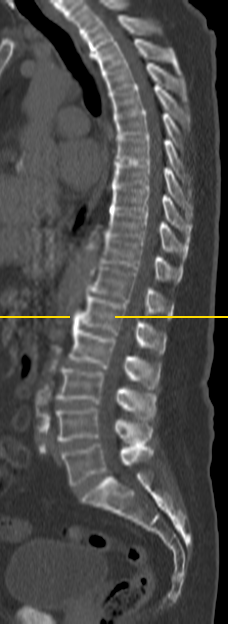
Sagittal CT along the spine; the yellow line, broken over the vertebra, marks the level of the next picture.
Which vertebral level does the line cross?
The slice is at L1.
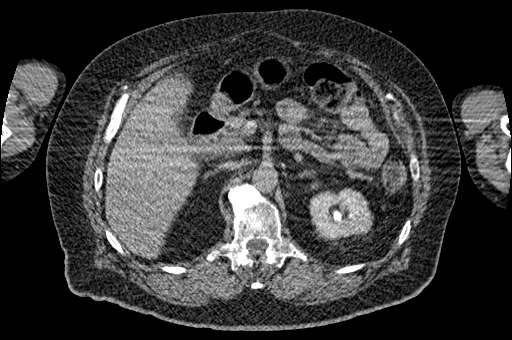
Transverse CT slice, soft-tissue window.
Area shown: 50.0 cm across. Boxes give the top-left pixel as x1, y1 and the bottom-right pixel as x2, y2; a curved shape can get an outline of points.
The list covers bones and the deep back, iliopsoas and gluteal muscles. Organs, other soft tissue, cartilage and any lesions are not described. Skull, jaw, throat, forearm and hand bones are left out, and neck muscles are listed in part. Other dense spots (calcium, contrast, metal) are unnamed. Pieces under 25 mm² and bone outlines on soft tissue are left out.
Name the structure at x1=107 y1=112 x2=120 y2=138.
Right 9th rib.
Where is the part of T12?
At x1=252 y1=282 x2=262 y2=288 and x1=243 y1=258 x2=251 y2=263.
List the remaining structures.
Right 12th rib: x1=163 y1=267 x2=183 y2=272
Left 12th rib: x1=340 y1=264 x2=364 y2=272
L1 vertebra: outline 246,184 276,207 280,240 305,258 286,255 282,265 277,266 266,252 269,242 263,237 247,239 247,254 236,269 232,269 228,255 208,258 212,252 234,240 237,216 228,195 235,187
Left 11th rib: x1=400 y1=221 x2=410 y2=243
Left deep back muscles: x1=268 y1=261 x2=337 y2=298
Right deep back muscles: x1=152 y1=264 x2=247 y2=301
Left 10th rib: x1=411 y1=156 x2=419 y2=178
Right 10th rib: x1=95 y1=169 x2=102 y2=188
Right 11th rib: x1=106 y1=230 x2=122 y2=252